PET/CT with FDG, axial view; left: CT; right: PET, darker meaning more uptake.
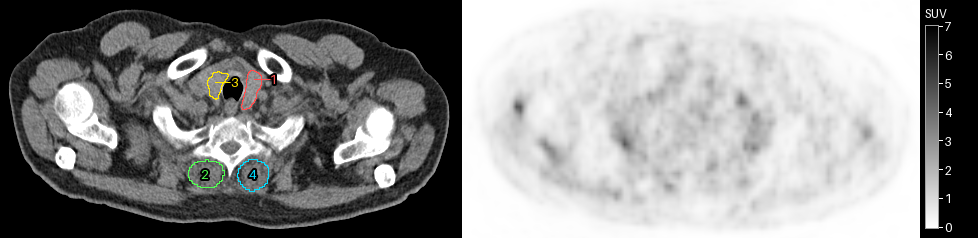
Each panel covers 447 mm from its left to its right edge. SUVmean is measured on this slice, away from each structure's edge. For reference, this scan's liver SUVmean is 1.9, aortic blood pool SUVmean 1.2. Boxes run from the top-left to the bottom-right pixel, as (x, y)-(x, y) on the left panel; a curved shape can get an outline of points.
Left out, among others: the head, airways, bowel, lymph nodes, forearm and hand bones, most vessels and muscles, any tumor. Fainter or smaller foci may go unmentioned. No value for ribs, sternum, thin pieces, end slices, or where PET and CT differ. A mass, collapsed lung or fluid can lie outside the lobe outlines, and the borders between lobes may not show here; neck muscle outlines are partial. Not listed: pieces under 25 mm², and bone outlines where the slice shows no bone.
Lower neck and top of the chest.
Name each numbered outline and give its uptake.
1: left thyroid lobe, SUVmean 1.6, below the liver
2: right deep back muscles, SUVmean 1.6
3: right thyroid lobe, SUVmean 1.8, similar to the liver
4: left deep back muscles, SUVmean 1.5
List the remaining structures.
Left clavicle: (258, 49)-(292, 82); SUVmean 0.7
Right clavicle: (166, 48)-(206, 79); SUVmean 0.6
Left humerus: (363, 107)-(394, 138); SUVmean 0.6
Right humerus: (55, 83)-(94, 124); SUVmean 0.5 away from the focus
Left scapula: (334, 124)-(390, 164) and (374, 165)-(394, 187); SUVmean 0.9
Right scapula: (66, 112)-(116, 147) and (56, 147)-(75, 168); SUVmean 0.8
Vertebra: outline (224, 123) (242, 124) (252, 139) (271, 150) (271, 154) (266, 157) (250, 152) (232, 167) (229, 174) (222, 160) (211, 155) (189, 155) (195, 147) (209, 140) (210, 133) (218, 124); SUVmean 1.3
Right rib: (154, 108)-(204, 142)
Left rib: (259, 118)-(302, 149)
Focal uptake at the edge of the right humerus, at (52, 100)-(58, 116): peak SUV 4.5 in this picture. There is a focus of increased uptake in the lower neck, right of the midline, next to a right rib (peak SUV 4.5 in this picture), at (155, 128)-(170, 151). A focus of increased uptake lies in the lower neck, left of the midline, at (275, 94)-(284, 106); peak SUV 3.8 in this picture. There is a focus of increased uptake in the lower neck, left of the midline, next to a left rib (peak SUV 3.5 in this picture), at (288, 143)-(295, 151). Focal uptake at the level of the lower neck, 14 cm right of the midline, next to the right scapula, at (80, 141)-(94, 159): peak SUV 3.3 in this picture. There is a focus of increased uptake in the lower neck, left of the midline, next to a left rib (peak SUV 3.0 in this picture), at (290, 114)-(295, 119).